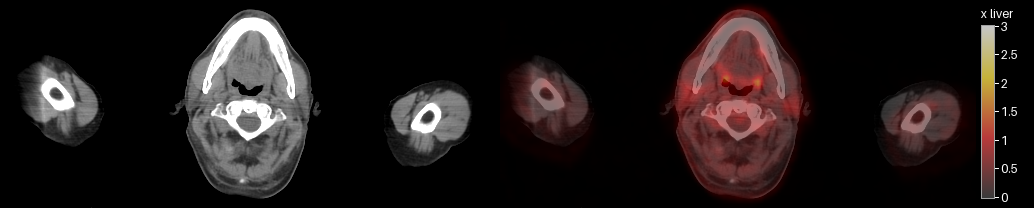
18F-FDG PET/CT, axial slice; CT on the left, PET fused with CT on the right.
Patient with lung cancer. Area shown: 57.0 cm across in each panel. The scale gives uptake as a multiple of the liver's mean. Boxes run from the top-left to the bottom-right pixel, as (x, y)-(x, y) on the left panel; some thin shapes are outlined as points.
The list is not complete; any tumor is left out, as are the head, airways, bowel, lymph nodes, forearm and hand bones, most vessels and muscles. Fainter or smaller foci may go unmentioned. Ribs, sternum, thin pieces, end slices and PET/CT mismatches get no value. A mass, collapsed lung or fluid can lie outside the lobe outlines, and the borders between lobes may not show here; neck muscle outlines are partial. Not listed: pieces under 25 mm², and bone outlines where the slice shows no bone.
Level of the upper cervical spine.
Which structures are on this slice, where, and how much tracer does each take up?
Outlined structures:
- Left humerus: (412, 103)-(440, 132)
- Right humerus: (42, 78)-(73, 109)
- Cervical vertebrae (parts of two levels): outline (233, 101) (242, 104) (234, 121) (247, 133) (255, 132) (262, 124) (257, 113) (259, 104) (270, 108) (270, 119) (275, 117) (277, 110) (285, 117) (246, 139) (225, 118) (212, 114) (220, 104) (221, 113) (225, 115) (227, 105) and (242, 101)-(255, 112)